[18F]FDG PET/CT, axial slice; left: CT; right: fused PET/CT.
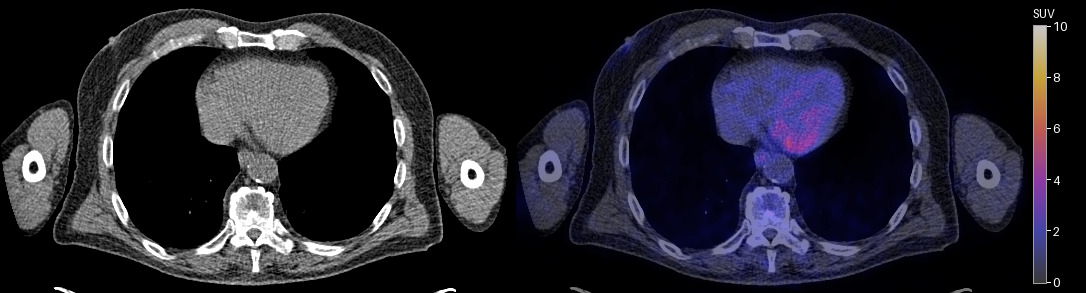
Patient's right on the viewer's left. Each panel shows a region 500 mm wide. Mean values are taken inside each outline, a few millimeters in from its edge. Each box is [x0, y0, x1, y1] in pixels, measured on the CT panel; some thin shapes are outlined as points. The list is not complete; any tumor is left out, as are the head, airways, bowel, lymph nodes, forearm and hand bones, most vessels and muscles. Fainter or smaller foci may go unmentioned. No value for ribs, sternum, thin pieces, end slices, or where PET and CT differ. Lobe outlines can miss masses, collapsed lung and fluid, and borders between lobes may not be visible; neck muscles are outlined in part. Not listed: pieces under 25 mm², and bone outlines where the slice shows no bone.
The slice passes through the chest.
Lower lobe of the left lung, [278, 111, 396, 240], mean SUV 0.3. The lower lobe of the right lung is at [114, 104, 237, 247], mean SUV 0.4. Middle lobe of the right lung [124, 47, 216, 115]: mean SUV 0.2. Upper lobe of the left lung, [315, 50, 390, 121], mean SUV 0.2. Heart muscle outline 301,67 317,67 328,77 330,106 310,141 281,152 264,143 252,127 251,116 284,77: mean SUV 2.4. The right atrium is at [197, 82, 243, 138], mean SUV 1.5. The left ventricle is at [260, 73, 323, 139], mean SUV 2.2. Right ventricle [215, 59, 300, 116]: mean SUV 1.4. Aorta [246, 153, 277, 181]: mean SUV 1.3. IVC: [203, 127, 233, 144]. The left paraspinal muscles are at [260, 250, 310, 269], mean SUV 0.7. Right paraspinal muscles [197, 250, 250, 270]: mean SUV 0.9. Left humerus, [460, 159, 483, 187], mean SUV 0.5. The right humerus is at [23, 150, 45, 181], mean SUV 0.8. Sternum at [237, 31, 274, 48]. Vertebrae (parts of two levels) [231, 188, 290, 253] and [252, 251, 259, 270]: mean SUV 1.7. Right ribs at [114, 80, 128, 109] and [103, 136, 113, 164] and [112, 193, 126, 223] and outline 228,221 232,222 234,230 223,244 211,252 197,253 198,248 212,241 223,231 and [141, 239, 171, 258]. Left ribs: [371, 68, 390, 92] and [394, 117, 404, 144] and [394, 160, 405, 187] and [374, 204, 391, 230] and [274, 220, 293, 246] and [302, 242, 344, 255].